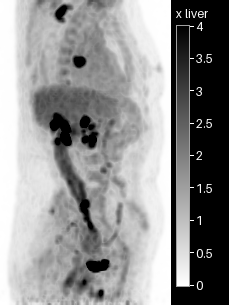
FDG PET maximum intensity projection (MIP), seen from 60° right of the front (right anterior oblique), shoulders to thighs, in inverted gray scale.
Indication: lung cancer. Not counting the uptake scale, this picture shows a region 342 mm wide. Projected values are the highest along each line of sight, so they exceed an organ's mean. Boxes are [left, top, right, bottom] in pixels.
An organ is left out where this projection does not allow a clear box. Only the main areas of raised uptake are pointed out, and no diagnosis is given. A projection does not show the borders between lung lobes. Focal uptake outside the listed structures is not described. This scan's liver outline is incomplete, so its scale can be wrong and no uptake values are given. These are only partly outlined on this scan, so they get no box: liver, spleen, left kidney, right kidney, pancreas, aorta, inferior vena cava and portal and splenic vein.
[{"structure": "heart", "location": "[73, 59, 135, 100]"}, {"structure": "urinary bladder", "location": "[76, 242, 117, 285]"}]